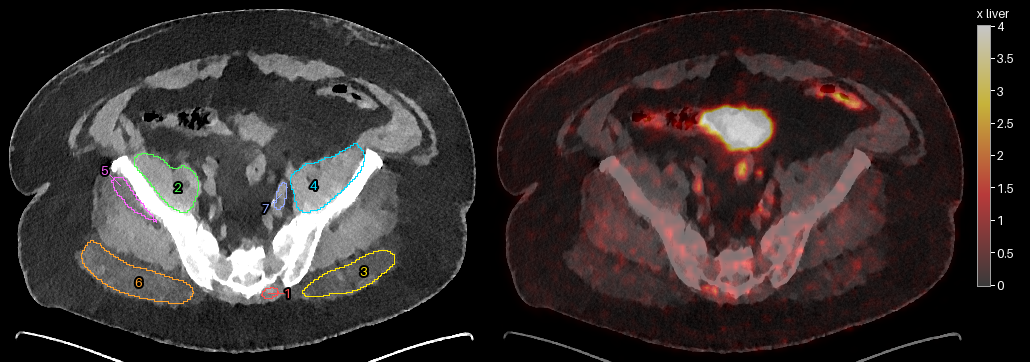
PET/CT with FDG, axial slice; CT on the left, PET fused with CT on the right.
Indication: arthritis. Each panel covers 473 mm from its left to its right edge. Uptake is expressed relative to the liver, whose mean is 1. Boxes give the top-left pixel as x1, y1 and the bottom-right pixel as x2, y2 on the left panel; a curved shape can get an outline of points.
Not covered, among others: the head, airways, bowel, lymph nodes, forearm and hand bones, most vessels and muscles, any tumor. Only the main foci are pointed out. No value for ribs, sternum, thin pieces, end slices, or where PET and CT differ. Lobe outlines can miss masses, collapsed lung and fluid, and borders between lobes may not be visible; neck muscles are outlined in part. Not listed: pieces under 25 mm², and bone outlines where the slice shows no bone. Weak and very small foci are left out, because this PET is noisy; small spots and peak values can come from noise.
The slice passes through the pelvis.
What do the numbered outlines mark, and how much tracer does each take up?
1: left deep back muscles
2: right iliopsoas, mean uptake 0.2 times the liver's
3: left gluteus maximus, mean uptake 0.3 times the liver's
4: left iliopsoas, mean uptake 0.2 times the liver's
5: right gluteus minimus, mean uptake 0.3 times the liver's
6: right gluteus maximus, mean uptake 0.2 times the liver's
7: left iliac vein
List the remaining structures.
Left iliac artery: x1=285 y1=168 x2=293 y2=179
Right iliac artery: x1=204 y1=165 x2=213 y2=175
Right iliac vein: x1=204 y1=177 x2=215 y2=195
Right deep back muscles: x1=219 y1=287 x2=240 y2=299
Left gluteus medius: x1=318 y1=179 x2=394 y2=264; mean uptake 0.3 times the liver's
Right gluteus medius: x1=94 y1=188 x2=178 y2=266; mean uptake 0.4 times the liver's
Left ilium: outline 366,150 376,152 382,159 382,166 371,172 359,194 347,206 328,219 304,277 286,286 297,219 321,212 333,201 348,186; mean uptake 0.5 times the liver's
Right ilium: outline 120,156 127,156 148,186 174,212 193,219 208,287 192,280 162,218 140,200 131,182 121,172 111,169 114,159; mean uptake 0.5 times the liver's
Sacrum: x1=197 y1=224 x2=296 y2=298; mean uptake 0.6 times the liver's
There is also increased uptake at x1=345 y1=93 x2=370 y2=105 (peak uptake 2.9 times the liver's mean), outside the named organs. Uptake is also increased at x1=211 y1=105 x2=284 y2=150 (peak above 4 times the liver's mean, the top of the scale).